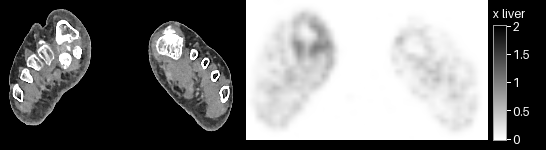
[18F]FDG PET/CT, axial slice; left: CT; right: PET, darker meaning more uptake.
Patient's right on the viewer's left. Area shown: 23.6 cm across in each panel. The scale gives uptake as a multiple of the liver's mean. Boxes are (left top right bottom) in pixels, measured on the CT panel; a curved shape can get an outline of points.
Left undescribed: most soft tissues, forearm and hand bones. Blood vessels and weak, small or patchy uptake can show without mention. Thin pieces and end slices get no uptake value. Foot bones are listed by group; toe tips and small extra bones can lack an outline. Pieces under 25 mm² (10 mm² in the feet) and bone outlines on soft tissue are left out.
Ankle or foot level.
[{"structure": "left metatarsals", "location": "(156 31 182 58) and (219 85 229 101) and (210 68 218 81) and (189 48 197 60) and (201 57 209 67)", "uptake": "about 0.1 x liver"}, {"structure": "right metatarsals", "location": "(21 42 54 83) and (57 39 80 66) and (14 85 23 101)", "uptake": "about 0.2 x liver outside the focus"}, {"structure": "left toe bones", "location": "(164 27 175 30)"}, {"structure": "right toe bones", "location": "(57 18 79 38) and (40 39 43 43)"}]
There is a focus of increased uptake at the edge of the right metatarsals (up to 1.0 x liver), at (64 42 82 53). There is a focus of increased uptake in the right ankle or foot, next to the right metatarsals (up to 0.9 x liver), at (49 42 55 53). Blood vessels and other physiologic uptake can look like this, as can disease.